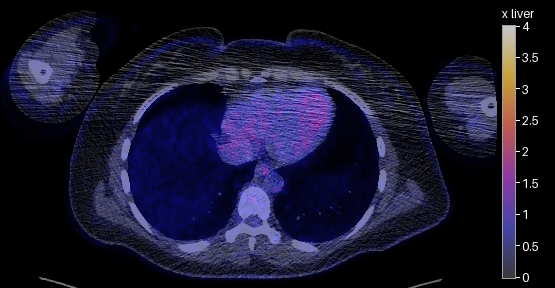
18F-FDG PET/CT, axial slice; fused image.
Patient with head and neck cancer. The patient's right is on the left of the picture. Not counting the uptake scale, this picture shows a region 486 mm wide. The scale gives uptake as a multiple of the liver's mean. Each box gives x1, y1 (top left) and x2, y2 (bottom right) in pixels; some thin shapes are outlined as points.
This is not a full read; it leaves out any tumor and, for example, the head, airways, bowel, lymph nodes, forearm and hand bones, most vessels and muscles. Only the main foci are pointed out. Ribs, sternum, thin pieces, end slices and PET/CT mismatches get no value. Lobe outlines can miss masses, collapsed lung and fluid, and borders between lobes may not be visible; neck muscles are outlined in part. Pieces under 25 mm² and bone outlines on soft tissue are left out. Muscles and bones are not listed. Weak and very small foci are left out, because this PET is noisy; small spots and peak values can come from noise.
Chest.
[{"structure": "left lower lobe", "location": "x1=272 y1=139 x2=375 y2=243", "uptake": "mean uptake 0.2 times the liver's"}, {"structure": "right lower lobe", "location": "x1=128 y1=138 x2=251 y2=240", "uptake": "mean uptake 0.5 times the liver's"}, {"structure": "right middle lobe", "location": "x1=131 y1=84 x2=225 y2=147", "uptake": "mean uptake 0.4 times the liver's"}, {"structure": "left upper lobe", "location": "x1=327 y1=90 x2=371 y2=141", "uptake": "mean uptake 0.1 times the liver's"}, {"structure": "myocardium", "location": "outline 308,91 329,95 335,106 332,125 324,141 312,153 298,161 281,161 268,150 268,134 294,101", "uptake": "mean uptake 0.8 times the liver's"}, {"structure": "right atrium", "location": "x1=231 y1=125 x2=246 y2=141"}, {"structure": "left ventricle", "location": "x1=282 y1=97 x2=327 y2=148", "uptake": "mean uptake 1.1 times the liver's"}, {"structure": "right ventricle", "location": "x1=236 y1=88 x2=307 y2=136", "uptake": "mean uptake 0.9 times the liver's"}, {"structure": "aorta", "location": "x1=263 y1=175 x2=283 y2=193", "uptake": "mean uptake 0.8 times the liver's"}, {"structure": "inferior vena cava", "location": "x1=218 y1=142 x2=251 y2=164", "uptake": "mean uptake 0.9 times the liver's"}]